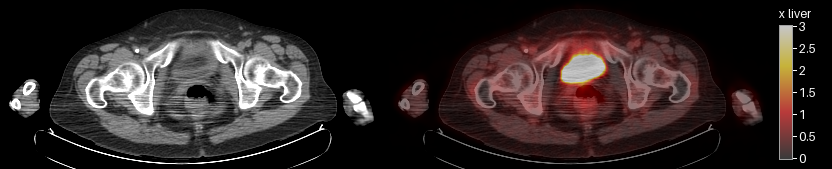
FDG PET/CT, transverse slice; left: CT; right: fused PET/CT.
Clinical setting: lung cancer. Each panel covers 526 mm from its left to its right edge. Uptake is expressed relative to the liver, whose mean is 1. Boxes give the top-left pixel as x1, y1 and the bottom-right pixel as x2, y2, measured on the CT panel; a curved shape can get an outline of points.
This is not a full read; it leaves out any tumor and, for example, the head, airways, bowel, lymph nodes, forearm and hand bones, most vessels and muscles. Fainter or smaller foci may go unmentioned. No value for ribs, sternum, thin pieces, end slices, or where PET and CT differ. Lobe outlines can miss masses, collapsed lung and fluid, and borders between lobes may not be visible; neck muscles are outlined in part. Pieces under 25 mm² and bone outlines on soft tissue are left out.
The slice passes through the pelvis.
| Structure | Location | Uptake |
|---|---|---|
| urinary bladder | x1=176 y1=44 x2=217 y2=76 | peak above 3 times the liver's mean, the top of the scale |
| left femoral artery | x1=245 y1=40 x2=250 y2=46 | - |
| right femoral artery | x1=133 y1=46 x2=138 y2=52 | - |
| left femoral vein | x1=237 y1=42 x2=245 y2=49 | - |
| right femoral vein | x1=140 y1=47 x2=147 y2=53 | - |
| left gluteus maximus | x1=212 y1=106 x2=295 y2=142 | mean uptake 0.2 times the liver's |
| right gluteus maximus | x1=97 y1=111 x2=186 y2=144 | mean uptake 0.3 times the liver's |
| left iliopsoas | x1=254 y1=42 x2=276 y2=62 | mean uptake 0.3 times the liver's |
| right iliopsoas | x1=112 y1=48 x2=132 y2=60 | mean uptake 0.3 times the liver's |
| left acetabulum, superior pubic ramus and ischium | outline 214,42 241,55 242,76 258,84 261,89 253,106 246,108 239,106 239,89 234,67 230,62 222,62 218,59 | mean uptake 0.4 times the liver's |
| right acetabulum, superior pubic ramus and ischium | outline 170,43 175,43 169,62 153,73 152,113 145,114 134,106 128,95 146,82 147,74 142,61 | mean uptake 0.5 times the liver's |
| left femur | x1=244 y1=57 x2=301 y2=102 | mean uptake 0.2 times the liver's |
| right femur | x1=86 y1=62 x2=143 y2=107 | mean uptake 0.3 times the liver's |
Increased uptake in or close to the urinary bladder lies at x1=172 y1=54 x2=216 y2=82; peak above 3 times the liver's mean, the top of the scale.